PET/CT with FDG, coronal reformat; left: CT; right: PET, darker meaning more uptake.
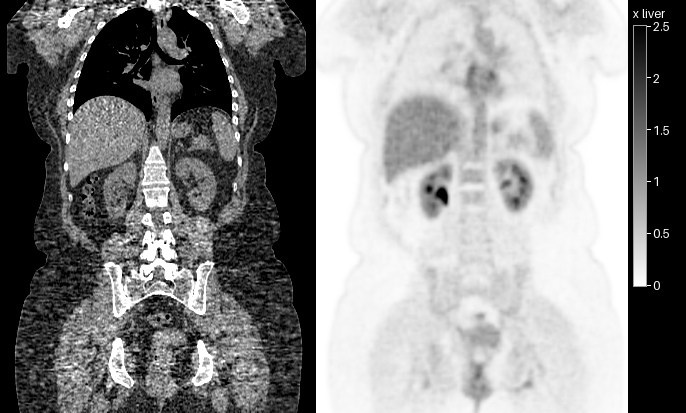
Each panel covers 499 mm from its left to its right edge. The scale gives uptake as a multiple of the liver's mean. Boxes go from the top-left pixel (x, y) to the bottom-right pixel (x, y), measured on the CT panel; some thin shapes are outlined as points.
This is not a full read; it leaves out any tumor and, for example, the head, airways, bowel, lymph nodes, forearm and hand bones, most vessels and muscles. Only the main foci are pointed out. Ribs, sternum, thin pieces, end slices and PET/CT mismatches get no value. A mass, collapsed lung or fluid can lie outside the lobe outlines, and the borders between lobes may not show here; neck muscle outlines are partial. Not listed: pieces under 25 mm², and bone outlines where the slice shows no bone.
The plane lies in the middle of the trunk.
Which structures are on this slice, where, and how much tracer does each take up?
Left adrenal: (175, 148) to (178, 153). Right adrenal: (135, 144) to (140, 153). Left kidney, (175, 158) to (216, 211), about 1.2 x liver. Right kidney, (103, 163) to (135, 219), about 1.2 x liver. The liver is at (66, 98) to (145, 186), here 1.0 times the whole liver's mean. The lower lobe of the left lung is at (171, 78) to (231, 121), about 0.2 x liver. Lower lobe of the right lung, (73, 57) to (151, 121), about 0.3 x liver. The upper lobe of the left lung is at (168, 9) to (226, 81), about 0.3 x liver. The upper lobe of the right lung is at (87, 10) to (151, 63), about 0.3 x liver. Pancreas (193, 141) to (210, 150): about 0.6 x liver. Spleen (211, 113) to (235, 162): about 0.8 x liver. Stomach with its contents, (172, 123) to (190, 137), about 0.8 x liver. Left atrium at (150, 72) to (170, 88). Aorta, (155, 98) to (170, 150) and (162, 35) to (176, 50), about 0.8 x liver. The portal or splenic vein is at (194, 136) to (206, 143). Pulmonary artery (169, 48) to (182, 58): about 0.8 x liver. Left paraspinal muscles: (178, 242) to (196, 258). Right paraspinal muscles at (129, 261) to (134, 266). Left gluteus maximus, (224, 294) to (264, 412), about 0.3 x liver. The right gluteus maximus is at (56, 299) to (89, 412), about 0.3 x liver. The left gluteus medius is at (206, 271) to (222, 327), about 0.3 x liver. Right gluteus medius (93, 269) to (111, 326): about 0.3 x liver. Left psoas muscle (169, 186) to (184, 223): about 0.3 x liver. Right psoas muscle, (127, 187) to (142, 232), about 0.2 x liver. Left iliac bone, (188, 261) to (213, 314), about 0.5 x liver. The left pelvic bone is at (191, 340) to (212, 386), about 0.4 x liver. Right pelvic bone, (108, 338) to (133, 387), about 0.5 x liver. Right iliac bone (104, 262) to (128, 317): about 0.5 x liver. The sacrum is at (124, 268) to (194, 307), about 0.5 x liver. Left scapula, (220, 0) to (248, 22), about 0.5 x liver. Right scapula, (58, 4) to (83, 28), about 0.4 x liver. The vertebrae (parts of 8 levels) are at (147, 0) to (164, 3) and (151, 4) to (159, 11) and (145, 146) to (163, 163) and (141, 165) to (168, 184) and (143, 187) to (168, 205) and (163, 212) to (170, 222) and (141, 214) to (151, 225) and (141, 230) to (174, 260) and (141, 250) to (145, 258) and (171, 250) to (175, 258) and (143, 259) to (173, 270), about 0.6 x liver. Right ribs: (117, 7) to (126, 14) and (97, 22) to (104, 28) and (88, 37) to (93, 43) and (80, 53) to (85, 61) and (74, 70) to (79, 77) and (70, 85) to (75, 91) and (68, 98) to (72, 106) and (68, 113) to (71, 119) and (65, 133) to (68, 143) and (63, 163) to (67, 170) and (68, 195) to (71, 201). Left ribs: (188, 10) to (198, 15) and (206, 22) to (212, 28) and (216, 41) to (221, 47) and (222, 59) to (227, 66) and (228, 76) to (232, 82) and (232, 89) to (236, 97) and (232, 103) to (236, 110) and (232, 116) to (236, 123) and (235, 132) to (238, 141) and (238, 157) to (240, 164) and (233, 183) to (236, 189).
Increased uptake in or close to the right kidney lies at (110, 186) to (115, 191) and (119, 187) to (130, 203); highest among them: peak above the display maximum of 2.5 x liver.